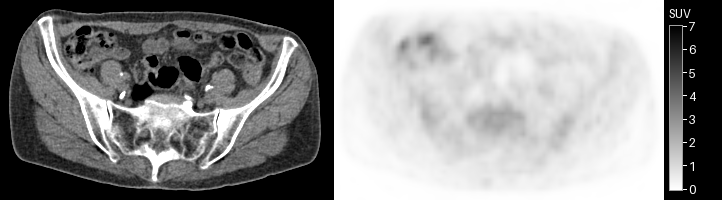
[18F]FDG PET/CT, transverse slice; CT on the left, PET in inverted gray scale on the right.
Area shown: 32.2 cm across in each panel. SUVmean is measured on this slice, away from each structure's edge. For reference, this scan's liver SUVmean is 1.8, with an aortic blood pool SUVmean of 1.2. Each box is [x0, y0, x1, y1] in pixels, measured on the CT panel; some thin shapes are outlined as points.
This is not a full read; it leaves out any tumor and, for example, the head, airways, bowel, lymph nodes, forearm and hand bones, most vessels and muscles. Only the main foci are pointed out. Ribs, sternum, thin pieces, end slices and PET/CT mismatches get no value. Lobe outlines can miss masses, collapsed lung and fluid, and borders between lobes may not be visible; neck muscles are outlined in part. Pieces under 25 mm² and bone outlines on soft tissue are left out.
Pelvic level.
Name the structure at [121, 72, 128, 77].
Right iliac artery.
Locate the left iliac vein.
At [202, 92, 214, 104].
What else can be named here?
Left iliopsoas muscle: outline 276,57 277,67 272,79 257,96 234,107 216,100 212,88 216,72 231,72 234,88 229,94 232,97 260,83 272,70; mean SUV 0.9
Right gluteus minimus: outline 38,35 40,35 41,45 47,60 51,63 61,82 48,73 42,65 38,43 36,42
Left gluteus minimus: [264, 80, 288, 102]
Right gluteus maximus: outline 35,109 46,112 62,131 100,151 108,160 108,167 93,167 50,147 36,128; mean SUV 0.5
Right gluteus medius: outline 25,52 32,52 37,57 47,74 77,106 83,118 83,133 65,127 36,99 22,68; mean SUV 0.7
Right iliopsoas muscle: [61, 57, 121, 96]; mean SUV 1.0
Sacrum: [109, 100, 217, 176]; mean SUV 1.6
Left iliac bone: outline 284,37 291,37 297,45 289,55 280,84 244,118 229,150 202,168 218,137 219,111 248,105 270,84 278,67; mean SUV 1.4
Right iliac bone: outline 47,15 52,17 55,48 64,70 85,91 108,101 108,134 104,136 112,151 111,157 90,136 78,97 48,59 38,24; mean SUV 1.5
Right paraspinal muscles: [119, 155, 149, 176]; mean SUV 0.6
Left gluteus medius: outline 298,63 303,63 308,69 308,88 300,107 288,119 238,144 245,123 289,85; mean SUV 0.7
Left paraspinal muscles: [162, 162, 192, 179]; mean SUV 0.8
Left iliac artery: [205, 85, 212, 91]
Right iliac vein: [118, 80, 126, 90]
Left gluteus maximus: outline 275,131 283,131 286,135 285,145 280,150 226,173 205,174 233,152; mean SUV 0.5